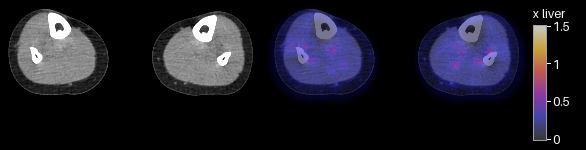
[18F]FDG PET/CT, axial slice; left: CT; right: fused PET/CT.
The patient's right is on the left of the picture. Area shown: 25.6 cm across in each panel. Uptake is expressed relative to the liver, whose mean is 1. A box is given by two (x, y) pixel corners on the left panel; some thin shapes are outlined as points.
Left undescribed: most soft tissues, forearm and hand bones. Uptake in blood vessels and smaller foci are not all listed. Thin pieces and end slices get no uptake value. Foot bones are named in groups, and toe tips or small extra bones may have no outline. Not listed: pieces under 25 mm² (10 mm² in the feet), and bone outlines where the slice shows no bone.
The slice passes through the lower legs.
On this slice:
- Left fibula: (217, 51)-(230, 65)
- Right fibula: (30, 47)-(42, 63)
- Left tibia: (192, 15)-(216, 42); mean uptake 0.1 times the liver's
- Right tibia: (48, 12)-(70, 39); mean uptake 0.1 times the liver's